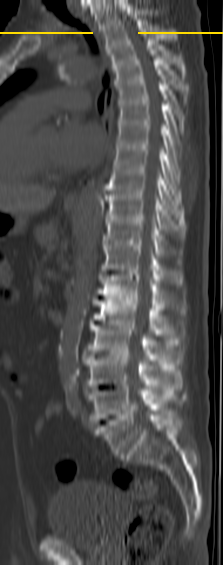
The yellow line on this side view shows where the following axial slice lies.
The slice is at T2.
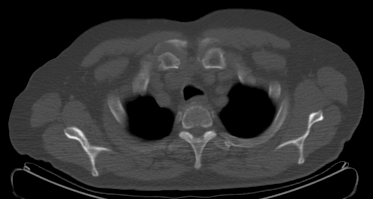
Transverse CT slice, bone window.
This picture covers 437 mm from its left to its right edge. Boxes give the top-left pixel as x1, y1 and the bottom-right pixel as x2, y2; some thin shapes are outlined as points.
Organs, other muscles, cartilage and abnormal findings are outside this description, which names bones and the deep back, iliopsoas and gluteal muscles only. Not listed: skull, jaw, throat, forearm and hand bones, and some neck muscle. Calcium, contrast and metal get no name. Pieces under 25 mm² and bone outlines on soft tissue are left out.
T2 vertebra: x1=182 y1=106 x2=211 y2=128 and outline 182,132 195,138 201,138 205,134 214,134 201,150 198,168 195,167 196,155 191,144 179,135. Part of T3 at x1=215 y1=139 x2=228 y2=149 and x1=206 y1=131 x2=213 y2=134 and x1=169 y1=144 x2=175 y2=148. The left 1st rib is at x1=238 y1=68 x2=252 y2=83. The left 2nd rib is at x1=269 y1=85 x2=279 y2=99. The left 3rd rib is at outline 282,103 286,105 283,120 266,140 245,147 229,144 222,136 222,132 238,139 257,139 263,136 272,125. Right 1st rib: x1=133 y1=70 x2=147 y2=94. The right 2nd rib is at x1=108 y1=98 x2=125 y2=123. Sternum: x1=169 y1=39 x2=185 y2=52 and x1=200 y1=38 x2=212 y2=50. The left clavicle is at x1=200 y1=47 x2=226 y2=68. Right clavicle at x1=157 y1=51 x2=179 y2=69. Left scapula at outline 315,111 321,111 323,117 311,126 303,145 303,161 298,162 299,150 294,144 279,146 300,136 306,129 308,116. Right scapula at outline 71,125 78,127 92,144 107,149 95,157 97,175 92,174 91,163 80,143 64,133 64,129. Left deep back muscles at x1=204 y1=143 x2=226 y2=164. The right deep back muscles are at x1=167 y1=141 x2=192 y2=164.